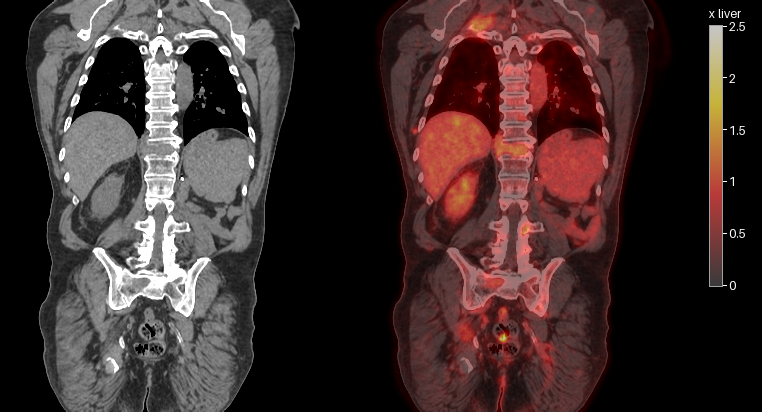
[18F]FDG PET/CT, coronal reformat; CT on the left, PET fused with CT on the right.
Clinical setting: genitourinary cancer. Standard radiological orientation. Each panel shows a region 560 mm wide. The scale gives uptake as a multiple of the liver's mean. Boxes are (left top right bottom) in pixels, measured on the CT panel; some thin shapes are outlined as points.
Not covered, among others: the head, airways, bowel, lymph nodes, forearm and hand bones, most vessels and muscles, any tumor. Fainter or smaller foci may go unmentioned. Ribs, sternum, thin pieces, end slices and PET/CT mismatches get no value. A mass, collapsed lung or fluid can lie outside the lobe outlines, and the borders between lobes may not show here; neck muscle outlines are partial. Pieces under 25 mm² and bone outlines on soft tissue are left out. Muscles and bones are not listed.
The plane lies in the back part of the trunk.
| Structure | Location | Uptake |
|---|---|---|
| right kidney | (90 174 121 217) | mean uptake 1.1 times the liver's |
| liver | (66 113 136 201) | here 1.0 times the whole liver's mean |
| left lower lobe | (183 43 247 144) | mean uptake 0.4 times the liver's |
| right lower lobe | (73 48 144 135) | mean uptake 0.4 times the liver's |
| right upper lobe | (97 40 135 58) | mean uptake 0.4 times the liver's |
| spleen | (184 139 247 203) | mean uptake 0.8 times the liver's |
| stomach | (198 130 217 143) | mean uptake 0.8 times the liver's |
| aorta | (175 65 193 110) | mean uptake 0.9 times the liver's |